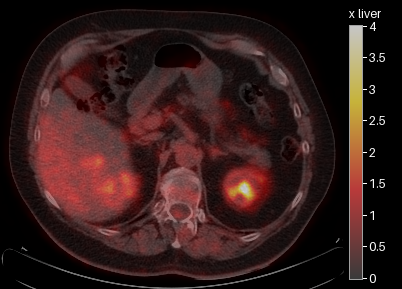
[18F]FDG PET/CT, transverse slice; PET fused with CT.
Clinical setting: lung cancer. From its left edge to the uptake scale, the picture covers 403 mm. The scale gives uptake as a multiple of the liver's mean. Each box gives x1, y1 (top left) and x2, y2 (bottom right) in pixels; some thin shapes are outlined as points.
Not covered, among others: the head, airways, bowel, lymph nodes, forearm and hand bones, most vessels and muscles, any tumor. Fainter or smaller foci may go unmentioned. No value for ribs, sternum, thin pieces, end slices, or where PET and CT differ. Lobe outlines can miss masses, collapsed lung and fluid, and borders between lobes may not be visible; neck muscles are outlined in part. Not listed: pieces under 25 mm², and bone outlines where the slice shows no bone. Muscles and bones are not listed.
The slice passes through the abdomen.
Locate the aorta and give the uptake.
At x1=175 y1=144 x2=199 y2=167; mean uptake 0.8 times the liver's.
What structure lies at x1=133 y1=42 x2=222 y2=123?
Stomach, mean uptake 0.2 times the liver's.
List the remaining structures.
Left kidney: x1=224 y1=169 x2=258 y2=205; mean uptake 2.2 times the liver's
Gallbladder: x1=65 y1=76 x2=92 y2=99 and x1=108 y1=112 x2=114 y2=116
Left adrenal gland: x1=209 y1=145 x2=226 y2=159
Right adrenal gland: x1=137 y1=141 x2=148 y2=145
Portal and splenic vein: x1=145 y1=115 x2=159 y2=128
Inferior vena cava: x1=142 y1=132 x2=162 y2=140
Liver: x1=38 y1=88 x2=136 y2=221; mean uptake on this slice 0.9 times the whole liver's mean
Pancreas: x1=237 y1=144 x2=270 y2=167 and x1=179 y1=95 x2=199 y2=107
Increased uptake in or close to the left kidney lies at x1=229 y1=181 x2=253 y2=199; peak above 4 times the liver's mean, the top of the scale.